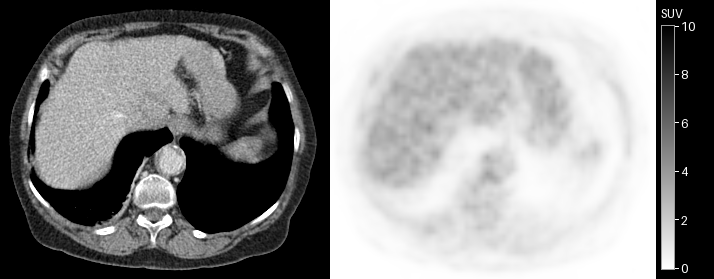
FDG PET/CT, axial view; left: CT; right: PET, darker meaning more uptake.
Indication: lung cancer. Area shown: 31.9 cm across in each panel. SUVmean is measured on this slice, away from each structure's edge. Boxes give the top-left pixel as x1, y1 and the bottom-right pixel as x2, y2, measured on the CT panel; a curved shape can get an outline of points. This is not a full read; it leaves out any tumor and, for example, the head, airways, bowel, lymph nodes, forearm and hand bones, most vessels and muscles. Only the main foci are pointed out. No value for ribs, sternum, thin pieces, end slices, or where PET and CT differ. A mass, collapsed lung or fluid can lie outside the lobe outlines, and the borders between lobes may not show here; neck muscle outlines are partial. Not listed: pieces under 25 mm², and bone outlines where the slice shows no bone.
Lower chest and upper abdomen.
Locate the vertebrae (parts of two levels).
At x1=135 y1=174 x2=173 y2=197 and x1=137 y1=214 x2=144 y2=221 and x1=163 y1=214 x2=171 y2=221 and x1=138 y1=219 x2=170 y2=244.
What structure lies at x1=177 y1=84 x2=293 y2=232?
Left lower lobe, SUVmean 0.4, well below the liver.
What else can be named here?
Liver: x1=35 y1=34 x2=224 y2=189; SUVmean 2.7
Left ribs: x1=283 y1=84 x2=291 y2=100 and x1=294 y1=128 x2=299 y2=147 and x1=254 y1=201 x2=278 y2=221 and x1=193 y1=231 x2=205 y2=237
Stomach: x1=185 y1=57 x2=239 y2=144; SUVmean 2.8, similar to the liver
Right deep back muscles: x1=89 y1=225 x2=147 y2=252; SUVmean 1.0
Right lower lobe: outline 162,130 170,133 170,140 141,159 119,209 93,224 77,223 61,215 38,192 32,181 34,178 51,190 87,193 114,169 118,148 128,136; SUVmean 0.5, well below the liver
Aorta: x1=158 y1=145 x2=184 y2=173; SUVmean 1.8, below the liver
Spleen: x1=229 y1=138 x2=261 y2=161
Left deep back muscles: x1=158 y1=227 x2=219 y2=255; SUVmean 1.2
Inferior vena cava: x1=128 y1=113 x2=148 y2=130; SUVmean 1.6, below the liver
Right ribs: x1=41 y1=71 x2=45 y2=80 and x1=29 y1=104 x2=33 y2=121 and x1=29 y1=181 x2=47 y2=204 and x1=95 y1=227 x2=114 y2=234